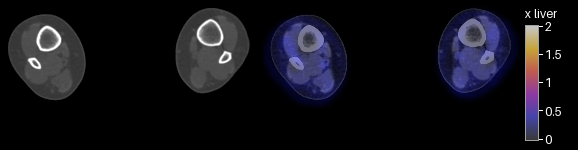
[18F]FDG PET/CT, transverse slice (bone window); left: CT; right: fused PET/CT.
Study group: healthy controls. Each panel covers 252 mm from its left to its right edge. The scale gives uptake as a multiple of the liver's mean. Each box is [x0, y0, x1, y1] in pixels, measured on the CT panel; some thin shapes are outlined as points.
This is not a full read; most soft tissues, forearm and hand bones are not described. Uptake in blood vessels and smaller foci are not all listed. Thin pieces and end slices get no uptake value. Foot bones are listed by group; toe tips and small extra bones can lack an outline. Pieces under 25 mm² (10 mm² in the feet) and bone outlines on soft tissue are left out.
Lower legs.
Left fibula: [218, 50, 231, 64]. Right fibula: [28, 57, 41, 69]. Left tibia, [196, 19, 223, 46], mean uptake 0.1 times the liver's. Right tibia [35, 25, 61, 52]: mean uptake 0.1 times the liver's.